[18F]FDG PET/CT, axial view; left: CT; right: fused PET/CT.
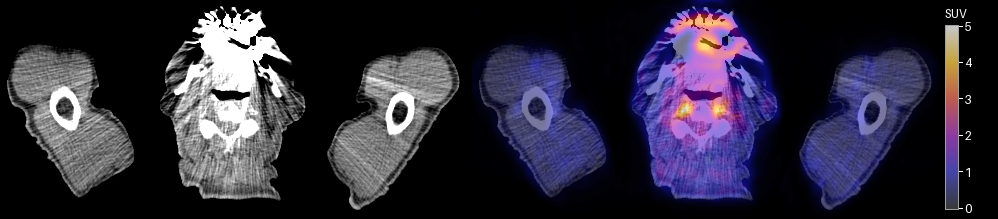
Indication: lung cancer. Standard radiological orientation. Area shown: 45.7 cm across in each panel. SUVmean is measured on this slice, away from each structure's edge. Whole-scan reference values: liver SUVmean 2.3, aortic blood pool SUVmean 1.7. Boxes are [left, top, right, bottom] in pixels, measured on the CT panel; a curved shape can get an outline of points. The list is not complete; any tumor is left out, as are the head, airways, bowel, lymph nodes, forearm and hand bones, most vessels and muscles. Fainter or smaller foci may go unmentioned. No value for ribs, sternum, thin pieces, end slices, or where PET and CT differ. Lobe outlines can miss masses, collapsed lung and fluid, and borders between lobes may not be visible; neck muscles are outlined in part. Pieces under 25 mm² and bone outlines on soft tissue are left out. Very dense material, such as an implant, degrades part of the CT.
Level of the middle cervical spine.
The left humerus is at [386, 90, 414, 135], SUVmean about 0.5. Right humerus [50, 86, 80, 130]: SUVmean about 0.4. Cervical vertebrae (parts of two levels) [217, 102, 244, 120] and [250, 109, 256, 114] and outline 204,119 212,121 225,136 233,135 248,119 255,121 258,129 246,135 240,131 232,144 232,151 225,151 225,139 218,132 205,137 200,131 200,122: SUVmean about 1.6.
Focal uptake at the level of the middle of the neck, right of the midline, next to the spine, at [204, 101, 219, 117]: peak SUV 4.8 in this picture. Focal uptake at the level of the middle of the neck, left of the midline, next to the spine, at [240, 103, 253, 115]: peak SUV 4.3 in this picture. There is a focus of increased uptake at the level of the middle of the neck, over 4 cm in front of the spine, near the midline (peak SUV 4.1 in this picture), at [224, 36, 244, 54]. A focus of increased uptake lies at the level of the middle of the neck, over 4 cm in front of the spine, near the midline, at [211, 16, 256, 26]; peak SUV 3.8 in this picture. At the edge of a vertebra, degenerative change or muscle can take up FDG; infection, inflammation or a tumor can look the same.